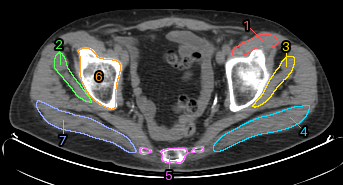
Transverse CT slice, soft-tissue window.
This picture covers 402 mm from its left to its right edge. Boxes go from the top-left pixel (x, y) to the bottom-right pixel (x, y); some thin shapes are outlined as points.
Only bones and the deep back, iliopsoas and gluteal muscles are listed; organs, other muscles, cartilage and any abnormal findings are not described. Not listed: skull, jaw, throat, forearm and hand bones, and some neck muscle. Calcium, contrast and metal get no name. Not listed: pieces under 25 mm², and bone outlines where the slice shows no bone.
Pelvic level.
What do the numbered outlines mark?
1: left iliopsoas
2: right gluteus minimus
3: left gluteus minimus
4: left gluteus maximus
5: sacrum
6: right ilium and acetabulum
7: right gluteus maximus
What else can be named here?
Left ilium and acetabulum: (226, 49) to (268, 111)
Left gluteus medius: (267, 59) to (313, 109)
Right gluteus medius: (33, 56) to (73, 108)
Right iliopsoas: (68, 33) to (116, 59)